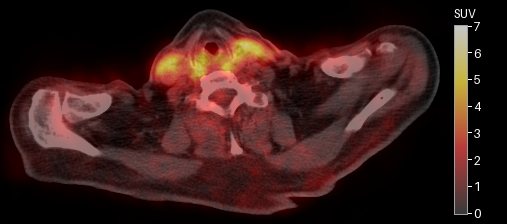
FDG PET/CT, transverse slice; fused image.
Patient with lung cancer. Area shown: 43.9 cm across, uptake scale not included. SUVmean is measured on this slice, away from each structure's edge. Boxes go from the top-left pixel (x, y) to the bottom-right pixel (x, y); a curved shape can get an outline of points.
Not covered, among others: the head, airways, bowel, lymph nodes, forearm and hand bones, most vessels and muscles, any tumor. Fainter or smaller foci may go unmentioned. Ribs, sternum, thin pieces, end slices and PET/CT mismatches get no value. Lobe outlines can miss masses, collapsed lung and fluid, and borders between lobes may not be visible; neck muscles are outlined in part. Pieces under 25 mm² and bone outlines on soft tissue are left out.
The slice passes through the lower neck.
On this slice:
- Left deep back muscles (part): (238, 112) to (266, 148); SUVmean 1.1
- Right deep back muscles (part): (192, 116) to (223, 151); SUVmean 1.4
- Left clavicle: (321, 55) to (365, 76); SUVmean 1.3
- Right clavicle: (62, 93) to (111, 120); SUVmean 0.9
- Left scapula: outline (392, 87) (395, 89) (394, 93) (357, 129) (346, 129) (378, 93) and (378, 42) to (403, 69); SUVmean 0.9
- Right scapula: (30, 90) to (100, 155); SUVmean 1.0
- Vertebrae (parts of three levels): (201, 70) to (229, 80) and outline (230, 73) (240, 84) (250, 80) (259, 83) (249, 89) (248, 102) (244, 100) (232, 114) (227, 107) (238, 92) (232, 86) (215, 89) (206, 98) (222, 107) (225, 115) (198, 108) (196, 100) (186, 100) (186, 96) (203, 91) (201, 80) (220, 83) and (249, 93) to (266, 106) and (232, 135) to (242, 154)
A focus of increased uptake lies in the lower neck, left of the midline, in front of the spine, at (213, 40) to (266, 71); peak SUV 5.7 in this picture. Focal uptake in the lower neck, right of the midline, in front of the spine, at (188, 51) to (210, 79): peak SUV 5.7 in this picture. Focal uptake in the lower neck, far right of the midline, at (156, 55) to (179, 74): peak SUV 5.6 in this picture.